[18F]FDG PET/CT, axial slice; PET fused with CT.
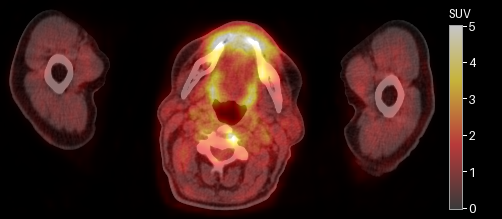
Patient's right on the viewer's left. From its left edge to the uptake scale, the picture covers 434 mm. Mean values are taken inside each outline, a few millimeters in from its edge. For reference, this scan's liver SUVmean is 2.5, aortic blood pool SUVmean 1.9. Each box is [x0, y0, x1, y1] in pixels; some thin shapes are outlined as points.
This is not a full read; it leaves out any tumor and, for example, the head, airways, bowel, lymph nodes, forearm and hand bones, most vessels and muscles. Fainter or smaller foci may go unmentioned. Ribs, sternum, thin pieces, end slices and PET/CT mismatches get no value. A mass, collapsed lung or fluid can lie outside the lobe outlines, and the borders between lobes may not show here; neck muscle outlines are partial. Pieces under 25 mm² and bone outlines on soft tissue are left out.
Level of the upper cervical spine.
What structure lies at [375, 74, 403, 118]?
Left humerus, SUVmean about 0.7.
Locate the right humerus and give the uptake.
At [45, 54, 72, 94]; SUVmean about 0.5.
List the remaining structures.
Cervical vertebrae (parts of two levels): [218, 125, 230, 132] and [198, 133, 247, 175]
Increased uptake at the level of the upper neck, over 4 cm in front of the spine covers [208, 29, 271, 61] (peak over SUV 5, where the scale ends). A focus of increased uptake lies at the edge of the spine, at [227, 132, 239, 142]; peak over SUV 5, where the scale ends. There is a focus of increased uptake at the level of the upper neck, near the midline, in front of the spine (peak SUV 4.7 in this picture), at [208, 74, 218, 101]. Focal uptake at the level of the upper neck, left of the midline, in front of the spine, at [244, 86, 255, 106]: peak SUV 4.5 in this picture. A focus of increased uptake lies at the level of the upper neck, over 4 cm in front of the spine, left of the midline, at [257, 61, 265, 78]; peak SUV 4.2 in this picture. At the edge of a vertebra, degenerative change or muscle can take up FDG; infection, inflammation or a tumor can look the same.